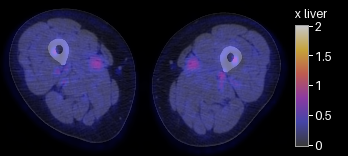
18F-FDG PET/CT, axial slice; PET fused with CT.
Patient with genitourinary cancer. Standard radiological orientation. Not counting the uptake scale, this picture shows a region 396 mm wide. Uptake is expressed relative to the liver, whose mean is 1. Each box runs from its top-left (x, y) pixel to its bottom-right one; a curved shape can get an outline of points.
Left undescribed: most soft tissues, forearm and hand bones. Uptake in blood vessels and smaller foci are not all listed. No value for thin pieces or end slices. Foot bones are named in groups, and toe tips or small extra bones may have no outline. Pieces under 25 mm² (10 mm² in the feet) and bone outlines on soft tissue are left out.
Thigh level.
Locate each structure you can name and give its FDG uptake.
Left femur (220, 46) to (241, 71): mean uptake 0.3 times the liver's. Right femur (48, 38) to (68, 64): mean uptake 0.3 times the liver's.